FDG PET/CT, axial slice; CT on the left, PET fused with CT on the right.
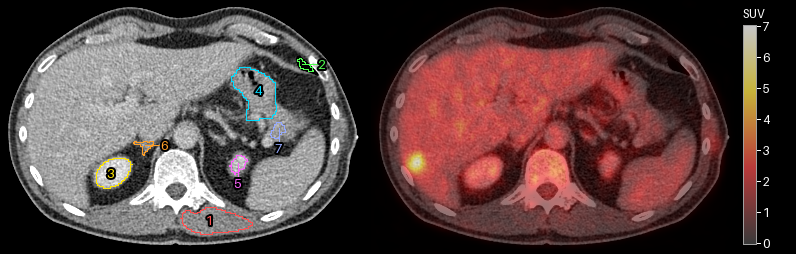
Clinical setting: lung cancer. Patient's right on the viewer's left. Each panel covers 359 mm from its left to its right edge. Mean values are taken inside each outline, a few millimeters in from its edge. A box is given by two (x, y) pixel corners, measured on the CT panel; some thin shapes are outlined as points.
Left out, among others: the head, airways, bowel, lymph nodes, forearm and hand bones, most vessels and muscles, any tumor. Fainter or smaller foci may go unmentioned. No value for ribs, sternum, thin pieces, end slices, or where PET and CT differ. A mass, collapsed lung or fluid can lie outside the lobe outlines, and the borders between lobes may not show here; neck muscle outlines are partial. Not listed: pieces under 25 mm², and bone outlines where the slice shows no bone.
Abdomen.
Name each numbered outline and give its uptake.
1: left paraspinal muscles, mean SUV 0.8
2: upper lobe of the left lung
3: right kidney, mean SUV 2.6, above the liver
4: stomach with its contents, mean SUV 1.5, below the liver
5: left kidney
6: right adrenal
7: pancreas
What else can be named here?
Left adrenal: (209, 132)-(224, 144)
Liver: (28, 42)-(248, 206); mean SUV 2.2
Spleen: (245, 127)-(325, 211); mean SUV 1.6, below the liver
Aorta: (174, 125)-(198, 148); mean SUV 2.2, similar to the liver
IVC: (139, 119)-(165, 140); mean SUV 2.0, similar to the liver
Portal or splenic vein: outline (134, 73) (141, 73) (136, 103) (130, 106) (128, 104) (122, 111) (113, 114) (100, 111) (99, 107) (110, 107) (125, 101) and (262, 136)-(272, 146)
Right paraspinal muscles: (100, 206)-(172, 231); mean SUV 0.7
Vertebra: (151, 150)-(202, 211); mean SUV 2.7
Right ribs: (39, 56)-(55, 71) and (25, 95)-(31, 108) and (20, 127)-(25, 141) and (31, 167)-(42, 185) and (130, 185)-(154, 204) and (65, 204)-(84, 215)
Left ribs: (310, 58)-(327, 80) and (333, 104)-(338, 118) and (331, 139)-(338, 154) and (303, 182)-(319, 198) and (200, 185)-(224, 206) and (262, 212)-(281, 220)
There is also increased uptake at (37, 153)-(52, 171) (SUV up to 6.8 here).